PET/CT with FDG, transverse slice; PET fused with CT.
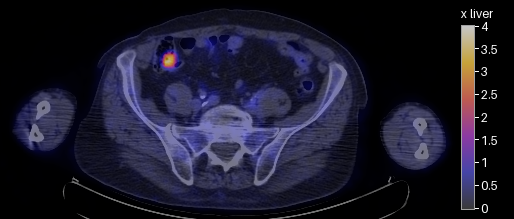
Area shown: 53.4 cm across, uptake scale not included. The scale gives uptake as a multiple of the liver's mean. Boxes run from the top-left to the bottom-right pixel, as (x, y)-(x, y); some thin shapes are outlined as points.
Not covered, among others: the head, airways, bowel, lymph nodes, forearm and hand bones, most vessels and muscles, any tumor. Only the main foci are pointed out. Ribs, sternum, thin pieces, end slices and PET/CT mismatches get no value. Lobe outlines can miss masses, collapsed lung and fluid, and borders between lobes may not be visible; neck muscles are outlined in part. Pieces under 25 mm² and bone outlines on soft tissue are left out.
Pelvic level.
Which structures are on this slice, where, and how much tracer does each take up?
[{"structure": "left iliac artery", "location": "(253, 91)-(260, 98)"}, {"structure": "right iliac artery", "location": "(199, 91)-(205, 98)"}, {"structure": "left iliac vein", "location": "(244, 103)-(257, 113)"}, {"structure": "right iliac vein", "location": "(192, 99)-(201, 110)"}, {"structure": "left deep back muscles", "location": "(228, 165)-(250, 188)", "uptake": "mean uptake 0.3 times the liver's"}, {"structure": "right deep back muscles", "location": "(195, 166)-(219, 187)", "uptake": "mean uptake 0.2 times the liver's"}, {"structure": "left gluteus maximus", "location": "(271, 154)-(324, 189)", "uptake": "mean uptake 0.2 times the liver's"}, {"structure": "right gluteus maximus", "location": "(119, 150)-(174, 190)", "uptake": "mean uptake 0.2 times the liver's"}, {"structure": "left gluteus medius", "location": "outline (345, 87) (349, 89) (350, 102) (337, 138) (298, 158) (283, 162) (281, 156) (294, 136) (324, 117)", "uptake": "mean uptake 0.2 times the liver's"}, {"structure": "right gluteus medius", "location": "(103, 86)-(165, 160)", "uptake": "mean uptake 0.3 times the liver's"}, {"structure": "right gluteus minimus", "location": "(116, 74)-(124, 100)"}, {"structure": "left psoas", "location": "(257, 89)-(288, 114)", "uptake": "mean uptake 0.2 times the liver's"}, {"structure": "left iliacus", "location": "outline (324, 81) (326, 87) (323, 100) (315, 112) (297, 123) (286, 126) (280, 124) (282, 120) (313, 101)", "uptake": "mean uptake 0.2 times the liver's"}, {"structure": "right psoas", "location": "(166, 84)-(192, 113)", "uptake": "mean uptake 0.3 times the liver's"}, {"structure": "right iliacus", "location": "outline (136, 82) (139, 84) (141, 96) (169, 117) (167, 122) (156, 122) (142, 110) (135, 92)", "uptake": "mean uptake 0.3 times the liver's"}, {"structure": "left ilium", "location": "outline (332, 62) (340, 65) (346, 72) (341, 88) (316, 119) (286, 140) (273, 172) (264, 182) (255, 184) (256, 165) (263, 149) (275, 139) (281, 129) (300, 125) (319, 110) (327, 91)", "uptake": "mean uptake 0.4 times the liver's"}, {"structure": "right ilium", "location": "outline (130, 50) (134, 52) (132, 80) (138, 106) (158, 126) (171, 125) (171, 135) (184, 147) (190, 158) (192, 183) (189, 185) (174, 173) (161, 140) (137, 115) (124, 94) (117, 58)", "uptake": "mean uptake 0.4 times the liver's"}, {"structure": "sacrum", "location": "(172, 121)-(278, 170)", "uptake": "mean uptake 0.5 times the liver's"}, {"structure": "vertebra", "location": "(210, 106)-(248, 117)"}]
Further areas of uptake in the abdomen or pelvis: (163, 54)-(174, 66); peak uptake 3.7 times the liver's mean.